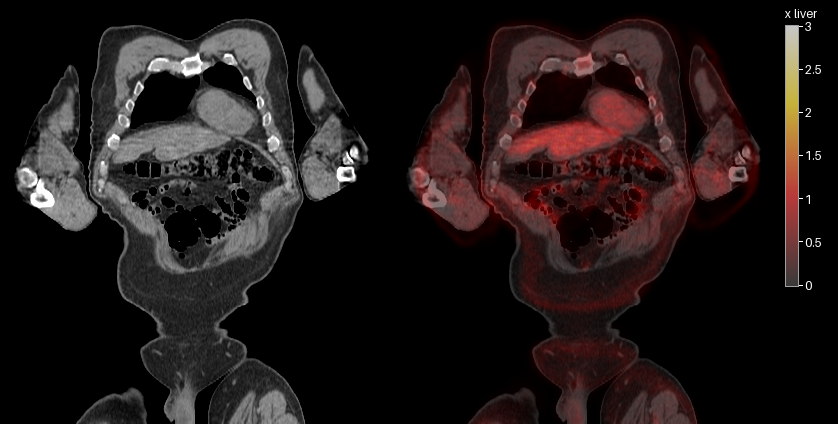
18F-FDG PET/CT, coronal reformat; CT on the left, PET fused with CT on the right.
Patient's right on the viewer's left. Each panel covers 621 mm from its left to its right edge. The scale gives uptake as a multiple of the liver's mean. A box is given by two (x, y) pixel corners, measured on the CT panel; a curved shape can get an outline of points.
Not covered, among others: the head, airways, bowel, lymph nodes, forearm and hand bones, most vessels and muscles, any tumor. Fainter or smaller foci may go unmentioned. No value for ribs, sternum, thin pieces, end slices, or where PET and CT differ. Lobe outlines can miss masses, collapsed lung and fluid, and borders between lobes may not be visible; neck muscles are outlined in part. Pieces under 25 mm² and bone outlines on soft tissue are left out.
The plane lies in the front part of the trunk.
[{"structure": "liver", "location": "(115, 126)-(229, 162)", "uptake": "mean uptake on this slice 0.8 times the whole liver's mean"}, {"structure": "right middle lobe", "location": "(132, 84)-(196, 127)", "uptake": "mean uptake 0.1 times the liver's"}, {"structure": "left upper lobe", "location": "(204, 66)-(253, 100)", "uptake": "mean uptake 0.1 times the liver's"}, {"structure": "right upper lobe", "location": "(147, 77)-(198, 87)"}, {"structure": "myocardium", "location": "(245, 114)-(251, 121)"}, {"structure": "right ventricle", "location": "(198, 90)-(246, 134)", "uptake": "mean uptake 0.7 times the liver's"}, {"structure": "left humerus", "location": "(350, 148)-(356, 157)"}, {"structure": "right humerus", "location": "(21, 169)-(37, 187)", "uptake": "mean uptake 0.5 times the liver's"}, {"structure": "sternum", "location": "(181, 54)-(202, 74)"}, {"structure": "right ribs", "location": "(148, 62)-(153, 68) and (134, 83)-(143, 93) and (126, 99)-(133, 110) and (119, 114)-(127, 127) and (108, 135)-(115, 143)"}, {"structure": "left ribs", "location": "(231, 54)-(236, 65) and (243, 77)-(250, 89) and (256, 98)-(262, 108) and (263, 113)-(270, 125) and (269, 137)-(278, 145)"}]